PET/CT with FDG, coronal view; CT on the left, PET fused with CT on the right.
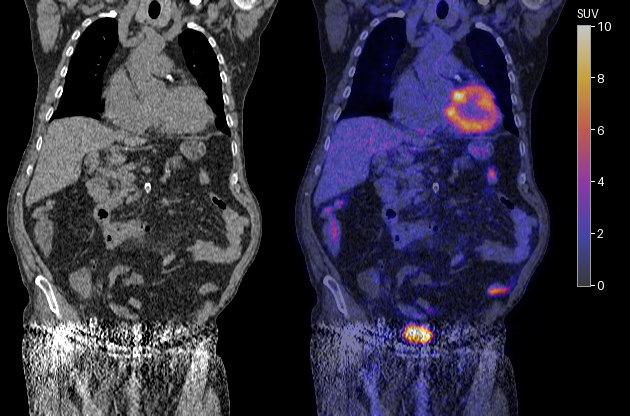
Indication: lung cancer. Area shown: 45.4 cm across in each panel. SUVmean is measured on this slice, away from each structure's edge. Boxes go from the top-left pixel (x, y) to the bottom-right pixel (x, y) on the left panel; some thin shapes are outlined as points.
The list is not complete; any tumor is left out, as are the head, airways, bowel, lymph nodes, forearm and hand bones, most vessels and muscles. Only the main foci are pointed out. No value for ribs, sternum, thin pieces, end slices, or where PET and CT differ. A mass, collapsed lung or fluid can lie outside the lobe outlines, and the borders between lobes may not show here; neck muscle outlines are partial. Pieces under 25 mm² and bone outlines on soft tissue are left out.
The plane lies in the middle of the trunk.
Urinary bladder (114, 322) to (146, 344): peak above SUV 10, the top of the scale. Liver, (26, 118) to (145, 205), SUVmean 2.2. Right lower lobe: (51, 109) to (98, 119). Right middle lobe (57, 69) to (103, 111): SUVmean 0.5. Left upper lobe outline (185, 30) (199, 32) (205, 37) (215, 54) (217, 72) (220, 79) (222, 111) (229, 134) (217, 128) (216, 120) (218, 116) (208, 104) (209, 97) (200, 87) (184, 59) (179, 36): SUVmean 0.6. Right upper lobe, (69, 19) to (117, 72), SUVmean 0.6. Pancreas (110, 180) to (138, 203) and (165, 157) to (182, 170): SUVmean 1.4. Stomach, (180, 139) to (205, 160), SUVmean 2.5. Left thyroid lobe, (155, 0) to (169, 25), SUVmean 1.5. Right thyroid lobe (136, 0) to (154, 23): SUVmean 1.6. Myocardium, outline (181, 81) (191, 82) (197, 86) (212, 112) (212, 119) (209, 125) (199, 132) (173, 132) (172, 130) (167, 130) (158, 123) (153, 115) (153, 111) (162, 112) (171, 122) (183, 127) (196, 127) (202, 123) (204, 112) (198, 102) (198, 97) (193, 91) (183, 89) (176, 93) (167, 93) (167, 88) (171, 84), SUVmean 5.0. The right atrium is at (106, 81) to (152, 132), SUVmean 1.6. The left ventricle is at (153, 90) to (203, 126), SUVmean 4.6. The right ventricle is at (147, 116) to (166, 130). The aorta is at (129, 36) to (163, 102), SUVmean 1.7. Right external iliac artery: (89, 317) to (95, 327). Inferior vena cava: (116, 129) to (126, 134). The portal and splenic vein is at outline (90, 152) (97, 152) (97, 160) (100, 167) (105, 167) (110, 171) (132, 172) (135, 177) (133, 179) (118, 179) (90, 168) and (161, 169) to (169, 179), SUVmean 1.5. Pulmonary artery, (150, 54) to (171, 74), SUVmean 1.8. The right gluteus minimus is at (38, 294) to (49, 321). Right iliopsoas, (56, 292) to (79, 327), SUVmean 0.8. Right ilium outline (37, 275) (42, 275) (48, 281) (55, 298) (58, 316) (50, 308) (45, 292) (36, 284): SUVmean 1.1. Right hip bone at (62, 330) to (70, 334). Right superior pubic ramus: (107, 345) to (111, 348). The right pubic bone near the pubic tubercle is at (112, 352) to (117, 355). Left clavicle: (190, 0) to (200, 5). Left humerus (234, 0) to (255, 8): SUVmean 0.6. Right ribs: (99, 11) to (115, 16) and (82, 19) to (89, 25) and (71, 32) to (78, 38) and (66, 47) to (72, 55) and (60, 67) to (66, 76) and (55, 86) to (61, 96) and (45, 109) to (52, 119) and (36, 137) to (41, 149) and (26, 165) to (31, 171). The left ribs are at (188, 22) to (202, 31) and (209, 37) to (215, 46) and (216, 54) to (222, 63) and (220, 71) to (226, 81) and (223, 94) to (227, 104) and (226, 116) to (231, 126) and (231, 142) to (235, 155) and (233, 172) to (236, 183).
There is also increased uptake at (200, 287) to (219, 293), (44, 221) to (47, 239) and (201, 169) to (206, 175) (brightest of these: peak SUV 7.4 in this picture), outside the named organs.